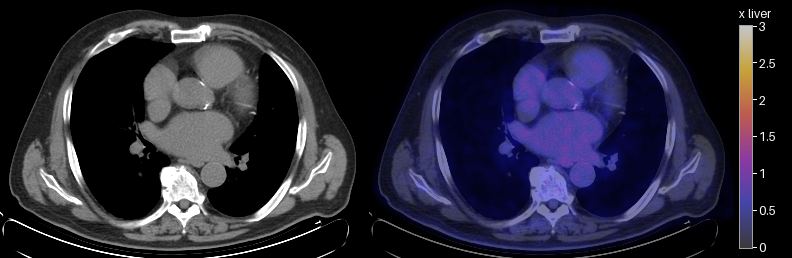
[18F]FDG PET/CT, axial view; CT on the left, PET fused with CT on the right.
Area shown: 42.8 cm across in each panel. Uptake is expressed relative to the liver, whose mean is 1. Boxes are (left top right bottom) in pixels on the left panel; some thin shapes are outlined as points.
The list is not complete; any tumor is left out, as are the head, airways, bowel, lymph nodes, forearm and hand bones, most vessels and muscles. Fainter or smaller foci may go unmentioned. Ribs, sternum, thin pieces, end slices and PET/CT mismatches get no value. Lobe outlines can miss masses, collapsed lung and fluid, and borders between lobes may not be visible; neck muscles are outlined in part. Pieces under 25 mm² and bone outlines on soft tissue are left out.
Chest.
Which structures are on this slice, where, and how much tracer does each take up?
Lower lobe of the left lung, (208 140 294 215), about 0.2 x liver. The lower lobe of the right lung is at (78 148 168 217), about 0.2 x liver. Middle lobe of the right lung (71 39 168 151): about 0.2 x liver. The upper lobe of the left lung is at (230 54 297 151), about 0.2 x liver. Upper lobe of the right lung: (152 43 173 49). Heart muscle at (231 85 251 107). Left atrium, (165 112 229 154), about 0.7 x liver. Right atrium (145 64 175 105): about 0.7 x liver. Right ventricle, (188 47 242 87), about 0.6 x liver. Aorta, (174 77 209 106) and (201 162 225 188), about 0.7 x liver. Left paraspinal muscles (188 217 222 235): about 0.4 x liver. Right paraspinal muscles (147 217 179 234): about 0.4 x liver. Left scapula: outline 328,154 330,154 330,158 326,169 316,173 306,185 297,191 290,192 292,188 304,184 311,172. The right scapula is at outline 41,171 52,176 66,194 77,199 80,203 65,198 49,186 43,178. Sternum: (170 27 203 43). The vertebrae (parts of two levels) are at (167 168 198 202) and (171 206 178 210) and (190 206 197 210) and outline 170,208 179,213 187,213 195,209 199,212 191,216 183,225 175,215 169,212, about 0.6 x liver. Right ribs at (91 45 104 54) and (64 91 71 122) and (68 144 81 183) and (140 196 169 224). The left ribs are at (273 55 298 90) and (296 125 305 156) and outline 285,182 289,182 289,184 275,206 258,220 249,221 270,201 and (199 196 202 204).